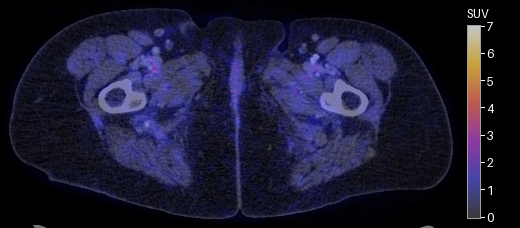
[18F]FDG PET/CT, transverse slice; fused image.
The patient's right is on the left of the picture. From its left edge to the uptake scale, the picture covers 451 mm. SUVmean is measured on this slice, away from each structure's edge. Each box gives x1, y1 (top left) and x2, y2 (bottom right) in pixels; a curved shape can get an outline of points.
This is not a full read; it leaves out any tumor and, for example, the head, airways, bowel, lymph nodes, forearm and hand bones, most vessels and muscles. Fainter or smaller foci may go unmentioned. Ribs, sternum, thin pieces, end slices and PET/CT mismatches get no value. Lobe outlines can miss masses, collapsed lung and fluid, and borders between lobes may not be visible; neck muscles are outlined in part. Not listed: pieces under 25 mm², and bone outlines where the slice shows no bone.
Level of the upper thighs, below the pelvic bones.
Anatomy and uptake:
- Left gluteus maximus: x1=295 y1=132 x2=371 y2=186; SUVmean 0.6
- Right gluteus maximus: x1=104 y1=129 x2=188 y2=182; SUVmean 0.8
- Left iliopsoas: x1=327 y1=78 x2=332 y2=85
- Right iliopsoas: x1=132 y1=75 x2=137 y2=82
- Left femur: x1=321 y1=80 x2=367 y2=115; SUVmean 0.7
- Right femur: x1=98 y1=79 x2=145 y2=112; SUVmean 0.7